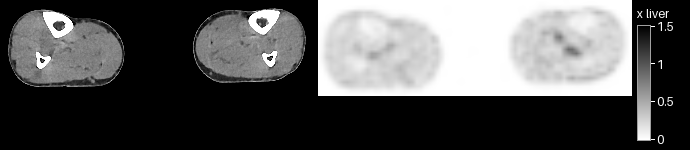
FDG PET/CT, transverse slice; CT on the left, PET in inverted gray scale on the right.
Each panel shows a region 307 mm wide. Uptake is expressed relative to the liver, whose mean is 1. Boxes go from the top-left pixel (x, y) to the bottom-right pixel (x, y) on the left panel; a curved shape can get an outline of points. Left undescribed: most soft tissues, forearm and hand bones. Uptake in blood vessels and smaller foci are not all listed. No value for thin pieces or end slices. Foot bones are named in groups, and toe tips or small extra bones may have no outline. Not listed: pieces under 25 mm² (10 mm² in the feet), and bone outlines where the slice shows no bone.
The slice passes through the lower legs.
[{"structure": "left fibula", "location": "(263, 51) to (277, 65)"}, {"structure": "right fibula", "location": "(36, 51) to (50, 68)"}, {"structure": "left tibia", "location": "(249, 9) to (279, 34)", "uptake": "mean uptake 0.1 times the liver's"}, {"structure": "right tibia", "location": "(43, 11) to (73, 37)", "uptake": "mean uptake 0.1 times the liver's"}]